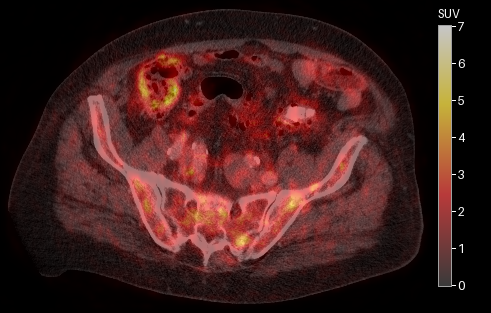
PET/CT with FDG, axial view; PET fused with CT.
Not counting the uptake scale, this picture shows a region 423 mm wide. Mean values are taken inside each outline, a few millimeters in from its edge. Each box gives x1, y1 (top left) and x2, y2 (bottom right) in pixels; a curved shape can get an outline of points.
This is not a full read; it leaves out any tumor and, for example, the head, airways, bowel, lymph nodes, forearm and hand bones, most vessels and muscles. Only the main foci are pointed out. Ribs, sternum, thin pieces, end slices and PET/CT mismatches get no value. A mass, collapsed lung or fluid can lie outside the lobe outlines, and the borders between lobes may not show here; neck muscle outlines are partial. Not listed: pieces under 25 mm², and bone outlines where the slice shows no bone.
The slice passes through the pelvis.
The left iliac artery is at x1=263 y1=172 x2=276 y2=183. Right iliac artery: x1=168 y1=133 x2=185 y2=159. Left iliac vein, x1=225 y1=155 x2=264 y2=188, SUVmean 1.7. The right iliac vein is at x1=178 y1=150 x2=191 y2=165. The left deep back muscles are at x1=212 y1=252 x2=233 y2=271, SUVmean 1.3. Right deep back muscles x1=178 y1=249 x2=199 y2=268: SUVmean 0.6. Left gluteus maximus x1=257 y1=238 x2=367 y2=274: SUVmean 0.7. Right gluteus maximus x1=55 y1=201 x2=154 y2=259: SUVmean 0.7. Left gluteus medius x1=289 y1=164 x2=390 y2=236: SUVmean 1.0. The right gluteus medius is at x1=57 y1=124 x2=133 y2=211, SUVmean 0.9. Left gluteus minimus, outline 363,147 373,150 376,165 351,191 322,202 322,196 346,182, SUVmean 0.8. Right gluteus minimus outline 81,110 87,110 94,146 119,175 117,179 98,168 86,154 78,125: SUVmean 0.7. Left iliopsoas x1=277 y1=130 x2=353 y2=188: SUVmean 1.2. Right iliopsoas, x1=109 y1=112 x2=168 y2=169, SUVmean 1.1. Left ilium outline 360,135 364,136 365,143 354,158 345,182 305,203 264,254 246,259 249,247 265,225 266,213 274,202 275,193 302,189 322,178 345,144: SUVmean 2.3. Right ilium, outline 94,95 102,96 104,101 111,142 116,151 132,166 157,176 159,211 176,243 174,251 152,239 125,175 112,166 95,146 88,102 89,96, SUVmean 2.1. The sacrum is at x1=157 y1=178 x2=273 y2=263, SUVmean 2.4.
Further areas of uptake in the abdomen or pelvis: x1=164 y1=85 x2=177 y2=104 and x1=141 y1=80 x2=147 y2=95; highest among them: peak SUV 5.8 in this picture.